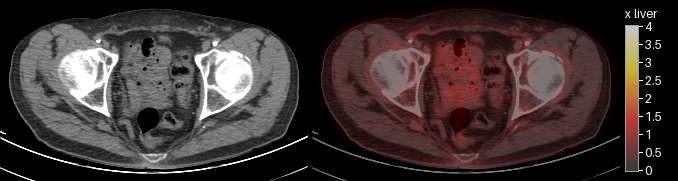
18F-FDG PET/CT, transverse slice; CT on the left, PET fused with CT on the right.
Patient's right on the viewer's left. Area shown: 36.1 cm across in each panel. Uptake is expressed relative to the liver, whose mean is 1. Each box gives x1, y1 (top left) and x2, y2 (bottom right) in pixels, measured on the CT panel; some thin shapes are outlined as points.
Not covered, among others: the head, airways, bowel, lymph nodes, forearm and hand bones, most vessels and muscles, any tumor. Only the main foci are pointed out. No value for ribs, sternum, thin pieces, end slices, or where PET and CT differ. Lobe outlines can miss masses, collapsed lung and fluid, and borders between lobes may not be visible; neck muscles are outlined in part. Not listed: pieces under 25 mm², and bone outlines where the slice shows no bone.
The slice passes through the pelvis.
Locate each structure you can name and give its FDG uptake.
Anatomy and uptake:
- Left external iliac or femoral artery: x1=212 y1=38 x2=219 y2=45
- Right external iliac or femoral artery: x1=94 y1=35 x2=100 y2=42
- Left external iliac or femoral vein: x1=202 y1=41 x2=210 y2=51
- Right external iliac or femoral vein: x1=101 y1=40 x2=109 y2=48
- Left gluteus maximus: outline 277,105 279,107 274,121 261,133 196,153 182,156 177,154 181,146 216,127 254,117; mean uptake 0.3 times the liver's
- Right gluteus maximus: outline 31,99 118,139 131,153 122,155 60,134 36,115 31,107; mean uptake 0.3 times the liver's
- Left gluteus medius: x1=252 y1=55 x2=286 y2=113; mean uptake 0.3 times the liver's
- Right gluteus medius: x1=20 y1=47 x2=50 y2=103; mean uptake 0.3 times the liver's
- Left gluteus minimus: outline 265,50 270,52 271,57 268,78 260,92 245,102 246,95 258,79
- Right gluteus minimus: outline 45,59 51,74 71,98 68,99 59,94 44,79 40,67
- Left iliopsoas: x1=219 y1=31 x2=255 y2=50; mean uptake 0.3 times the liver's
- Right iliopsoas: x1=60 y1=27 x2=93 y2=48; mean uptake 0.4 times the liver's
- Left hip bone around the acetabulum: x1=195 y1=49 x2=248 y2=119; mean uptake 0.4 times the liver's
- Right hip bone around the acetabulum: x1=71 y1=48 x2=117 y2=115; mean uptake 0.4 times the liver's
- Coccyx or lowest sacrum: x1=144 y1=154 x2=164 y2=161
- Left femur: x1=215 y1=58 x2=252 y2=93; mean uptake 0.1 times the liver's
- Right femur: x1=59 y1=51 x2=96 y2=89; mean uptake 0.2 times the liver's